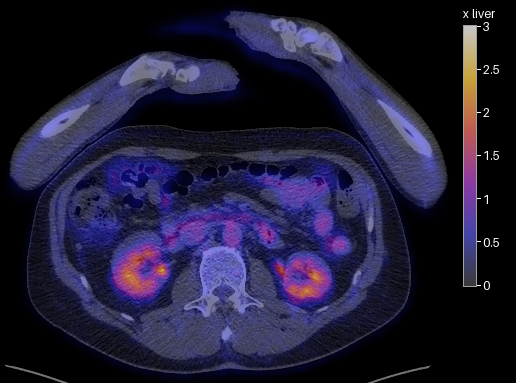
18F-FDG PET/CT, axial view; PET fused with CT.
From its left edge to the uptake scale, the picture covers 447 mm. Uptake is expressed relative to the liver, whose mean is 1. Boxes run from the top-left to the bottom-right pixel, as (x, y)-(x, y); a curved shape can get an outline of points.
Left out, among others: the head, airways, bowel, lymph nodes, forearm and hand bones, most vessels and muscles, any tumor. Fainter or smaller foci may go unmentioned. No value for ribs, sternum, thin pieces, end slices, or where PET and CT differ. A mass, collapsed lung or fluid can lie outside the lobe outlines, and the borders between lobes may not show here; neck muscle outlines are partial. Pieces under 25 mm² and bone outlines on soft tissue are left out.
Abdominal level.
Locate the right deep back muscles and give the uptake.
At (145, 312)-(219, 355); mean uptake 0.2 times the liver's.
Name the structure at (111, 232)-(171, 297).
Right kidney, mean uptake 1.2 times the liver's.
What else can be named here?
Right psoas: (173, 264)-(196, 301); mean uptake 0.2 times the liver's
Aorta: (223, 221)-(243, 245); mean uptake 0.9 times the liver's
Left ribs: (368, 221)-(372, 230) and (353, 271)-(359, 283)
Left psoas: (248, 259)-(273, 297); mean uptake 0.2 times the liver's
Left kidney: (283, 252)-(332, 299); mean uptake 1.4 times the liver's
Left deep back muscles: (234, 307)-(302, 351); mean uptake 0.2 times the liver's
Pancreas: (188, 201)-(206, 214)
Vertebrae (parts of two levels): (185, 247)-(262, 315) and (223, 327)-(230, 338); mean uptake 0.5 times the liver's
Inferior vena cava: (180, 221)-(208, 245); mean uptake 0.8 times the liver's
Right ribs: (82, 276)-(87, 286) and (122, 313)-(132, 320)
Increased uptake in or close to the left kidney lies at (313, 274)-(317, 279); peak uptake 2.2 times the liver's mean. Increased uptake in or close to the right kidney lies at (126, 274)-(134, 280) and (159, 267)-(164, 272); brightest of these: peak uptake 2.5 times the liver's mean.